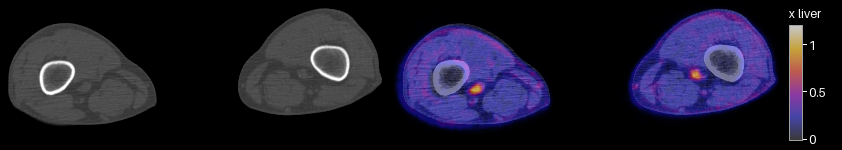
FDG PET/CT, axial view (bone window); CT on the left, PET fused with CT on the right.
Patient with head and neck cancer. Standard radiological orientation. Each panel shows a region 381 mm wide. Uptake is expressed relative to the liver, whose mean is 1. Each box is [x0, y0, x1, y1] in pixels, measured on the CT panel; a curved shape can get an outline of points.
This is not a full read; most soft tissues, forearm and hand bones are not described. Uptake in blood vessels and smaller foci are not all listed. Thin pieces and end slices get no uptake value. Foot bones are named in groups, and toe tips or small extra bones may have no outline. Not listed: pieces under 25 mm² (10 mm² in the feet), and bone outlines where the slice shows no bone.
Thigh level.
| Structure | Location | Uptake |
|---|---|---|
| left femur | [309, 45, 349, 81] | mean uptake 0.1 times the liver's |
| right femur | [38, 60, 75, 95] | mean uptake 0.1 times the liver's |